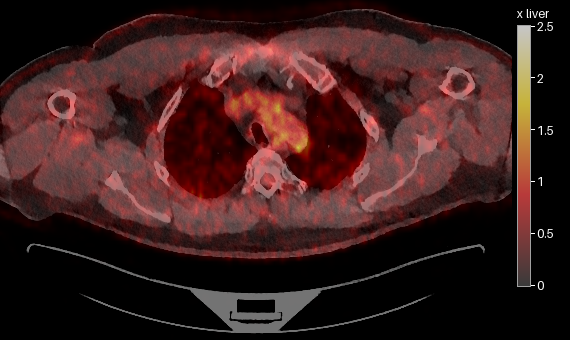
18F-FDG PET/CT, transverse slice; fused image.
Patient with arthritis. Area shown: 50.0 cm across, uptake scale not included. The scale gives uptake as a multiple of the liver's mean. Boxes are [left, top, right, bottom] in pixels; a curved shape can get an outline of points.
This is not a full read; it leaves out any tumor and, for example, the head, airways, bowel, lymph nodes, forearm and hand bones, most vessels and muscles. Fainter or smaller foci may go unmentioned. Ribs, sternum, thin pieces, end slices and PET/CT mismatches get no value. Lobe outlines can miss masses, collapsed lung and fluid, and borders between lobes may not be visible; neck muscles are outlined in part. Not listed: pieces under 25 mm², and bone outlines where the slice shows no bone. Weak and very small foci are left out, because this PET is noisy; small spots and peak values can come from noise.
Thoracic level.
On this slice:
- Left upper lobe: [287, 87, 367, 189]; mean uptake 0.4 times the liver's
- Right upper lobe: [163, 79, 255, 198]; mean uptake 0.4 times the liver's
- Aorta: [259, 103, 303, 141]; mean uptake 1.1 times the liver's
- Left deep back muscles: [272, 193, 305, 220]; mean uptake 0.4 times the liver's
- Right deep back muscles: [229, 194, 263, 221]; mean uptake 0.5 times the liver's
- Left humerus: [442, 66, 475, 98]; mean uptake 0.4 times the liver's
- Right humerus: [47, 89, 74, 118]; mean uptake 0.4 times the liver's
- Left scapula: outline 422,136 428,141 435,141 433,151 421,156 413,174 397,189 382,195 369,209 365,209 362,204 370,196 392,189 410,174 418,157 418,144
- Right scapula: outline 112,172 117,172 126,191 138,204 150,212 163,213 169,220 159,220 146,214 128,195 109,188 106,181
- Sternum: [231, 46, 293, 72]
- Vertebrae (parts of two levels): [262, 149, 280, 158] and [244, 159, 301, 200]
- Right ribs: [208, 60, 223, 85] and [158, 84, 182, 127] and [154, 159, 166, 181] and [246, 167, 251, 179]
- Left ribs: [300, 53, 334, 91] and [360, 107, 377, 138] and [351, 164, 370, 187] and [283, 166, 294, 180] and [300, 182, 305, 188]